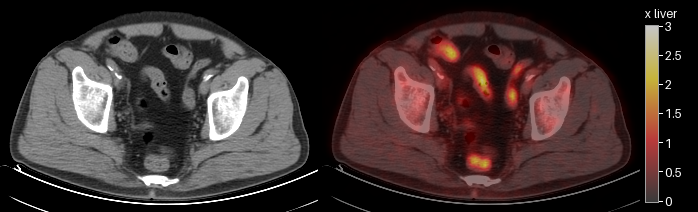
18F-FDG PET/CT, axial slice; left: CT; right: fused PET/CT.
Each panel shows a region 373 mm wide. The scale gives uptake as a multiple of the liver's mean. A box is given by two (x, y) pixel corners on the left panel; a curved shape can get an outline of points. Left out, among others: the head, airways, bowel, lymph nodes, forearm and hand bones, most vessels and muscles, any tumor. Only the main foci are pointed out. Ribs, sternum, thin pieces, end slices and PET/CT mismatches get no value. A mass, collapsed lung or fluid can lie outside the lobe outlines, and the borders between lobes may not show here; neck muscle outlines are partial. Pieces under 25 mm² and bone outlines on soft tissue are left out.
Pelvis.
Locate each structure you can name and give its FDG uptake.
| Structure | Location | Uptake |
|---|---|---|
| left external iliac artery | (203, 70)-(213, 80) | - |
| right external iliac artery | (107, 60)-(120, 77) | - |
| left external iliac vein | (199, 81)-(208, 94) | - |
| right external iliac vein | (113, 76)-(120, 87) | - |
| left gluteus maximus | (186, 139)-(295, 188) | mean uptake 0.2 times the liver's |
| right gluteus maximus | outline (31, 121) (44, 137) (54, 143) (82, 148) (106, 158) (131, 183) (120, 185) (31, 158) (22, 146) (26, 128) | mean uptake 0.3 times the liver's |
| left gluteus medius | (235, 80)-(290, 151) | mean uptake 0.2 times the liver's |
| right gluteus medius | (30, 71)-(70, 141) | mean uptake 0.3 times the liver's |
| left gluteus minimus | (235, 78)-(264, 138) | mean uptake 0.2 times the liver's |
| right gluteus minimus | (53, 69)-(80, 124) | mean uptake 0.3 times the liver's |
| left iliopsoas | (210, 60)-(256, 90) | mean uptake 0.2 times the liver's |
| right iliopsoas | (65, 52)-(110, 84) | mean uptake 0.4 times the liver's |
| left ilium and acetabulum | (208, 77)-(247, 140) | mean uptake 0.6 times the liver's |
| right ilium and acetabulum | (72, 67)-(111, 132) | mean uptake 0.7 times the liver's |
| sacrum | (140, 176)-(177, 185) | - |
There is increased uptake outside the named organs at (127, 51)-(130, 56) (peak uptake 2.1 times the liver's mean).